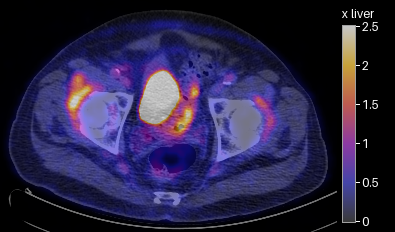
[18F]FDG PET/CT, transverse slice; PET fused with CT.
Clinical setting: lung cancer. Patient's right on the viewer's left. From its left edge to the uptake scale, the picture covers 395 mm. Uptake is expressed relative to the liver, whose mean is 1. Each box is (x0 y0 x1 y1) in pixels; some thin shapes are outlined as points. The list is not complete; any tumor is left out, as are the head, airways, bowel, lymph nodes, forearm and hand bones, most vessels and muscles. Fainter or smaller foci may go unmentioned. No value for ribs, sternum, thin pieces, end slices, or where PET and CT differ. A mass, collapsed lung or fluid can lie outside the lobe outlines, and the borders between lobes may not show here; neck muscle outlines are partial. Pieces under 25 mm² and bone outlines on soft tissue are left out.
Pelvis.
Urinary bladder (143 61 174 107): peak above 2.5 times the liver's mean, the top of the scale. The left external iliac or femoral artery is at (223 75 236 84). The right external iliac or femoral artery is at (110 69 119 77). The left external iliac or femoral vein is at (209 83 222 96). Right external iliac or femoral vein: (119 76 129 87). The left gluteus maximus is at (189 157 304 205), mean uptake 0.3 times the liver's. The right gluteus maximus is at outline 40,144 65,150 94,164 140,194 142,201 136,203 111,196 79,179 51,169 38,154 37,148, mean uptake 0.3 times the liver's. Left gluteus medius, (276 115 302 158), mean uptake 0.3 times the liver's. Right gluteus medius, (34 89 57 140), mean uptake 0.3 times the liver's. Left gluteus minimus (261 105 286 149): mean uptake 0.4 times the liver's. Right gluteus minimus, (57 100 84 140), mean uptake 0.4 times the liver's. The left iliopsoas is at (223 77 269 98), mean uptake 0.3 times the liver's. Right iliopsoas (76 65 119 90): mean uptake 0.5 times the liver's. Left ilium and acetabulum (209 98 258 161): mean uptake 0.3 times the liver's. Right ilium and acetabulum (81 92 132 153): mean uptake 0.5 times the liver's. The coccyx or lowest sacrum is at (144 190 189 204). The left femur is at (230 106 262 141), mean uptake 0.1 times the liver's. Right femur: (77 99 107 127).
On PET there is increased uptake at (139 71 179 123), in or next to the urinary bladder (peak above 2.5 times the liver's mean, the top of the scale).
There is increased uptake outside the named organs at (177 110 190 130) (peak above 2.5 times the liver's mean, the top of the scale). Uptake is also increased at (69 88 88 108) (peak above 2.5 times the liver's mean, the top of the scale).